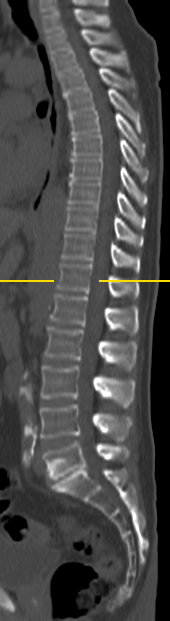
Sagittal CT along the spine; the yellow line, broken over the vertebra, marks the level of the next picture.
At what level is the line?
Level: T12.
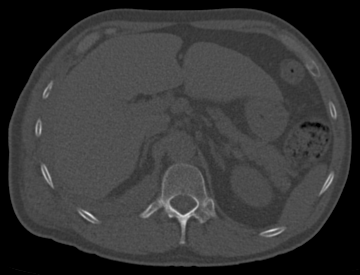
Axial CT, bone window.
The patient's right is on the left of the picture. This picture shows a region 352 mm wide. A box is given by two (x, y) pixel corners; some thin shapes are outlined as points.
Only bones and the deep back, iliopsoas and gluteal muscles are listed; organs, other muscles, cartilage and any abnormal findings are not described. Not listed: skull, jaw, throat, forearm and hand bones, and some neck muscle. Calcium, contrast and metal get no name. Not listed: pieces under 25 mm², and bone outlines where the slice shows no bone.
[{"structure": "T12 vertebra", "location": "(161, 163)-(209, 242)"}, {"structure": "left 8th rib", "location": "(307, 62)-(318, 76)"}, {"structure": "left 9th rib", "location": "(329, 102)-(336, 119)"}, {"structure": "left 10th rib", "location": "(319, 172)-(332, 195)"}, {"structure": "left 11th rib", "location": "(259, 227)-(284, 236)"}, {"structure": "left 12th rib", "location": "(205, 199)-(214, 213)"}, {"structure": "right 8th rib", "location": "(43, 83)-(52, 98)"}, {"structure": "right 9th rib", "location": "(36, 120)-(41, 136)"}, {"structure": "right 10th rib", "location": "(42, 164)-(52, 186)"}, {"structure": "right 11th rib", "location": "(79, 209)-(99, 222)"}, {"structure": "right 12th rib", "location": "(141, 199)-(160, 216)"}, {"structure": "left deep back muscles", "location": "(188, 223)-(255, 253)"}, {"structure": "right deep back muscles", "location": "(100, 220)-(178, 248)"}]